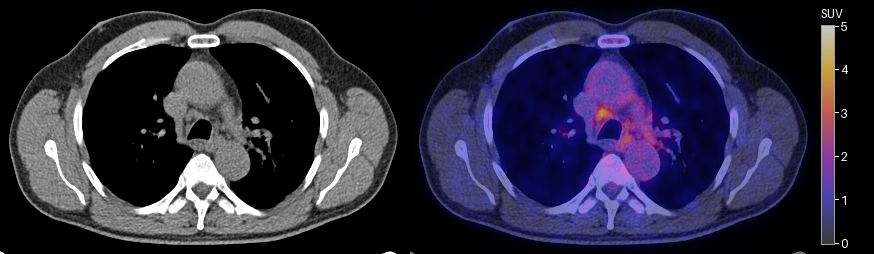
[18F]FDG PET/CT, axial view; left: CT; right: fused PET/CT.
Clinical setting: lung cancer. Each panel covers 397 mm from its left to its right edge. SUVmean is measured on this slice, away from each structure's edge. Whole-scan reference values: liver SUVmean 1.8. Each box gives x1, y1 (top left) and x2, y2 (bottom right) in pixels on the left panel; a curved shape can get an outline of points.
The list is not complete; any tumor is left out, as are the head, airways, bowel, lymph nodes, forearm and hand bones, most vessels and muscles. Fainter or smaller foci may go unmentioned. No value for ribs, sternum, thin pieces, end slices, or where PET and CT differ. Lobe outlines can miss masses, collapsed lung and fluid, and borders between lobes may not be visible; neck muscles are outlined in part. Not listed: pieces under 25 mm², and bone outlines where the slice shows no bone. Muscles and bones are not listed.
Thoracic level.
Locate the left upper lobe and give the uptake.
At x1=211 y1=44 x2=319 y2=193; SUVmean about 0.6, well below the liver.
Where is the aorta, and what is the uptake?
At x1=178 y1=61 x2=222 y2=103 and x1=215 y1=141 x2=250 y2=179; SUVmean about 1.5, below the liver.
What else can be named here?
Left lower lobe: x1=231 y1=178 x2=287 y2=207; SUVmean about 0.6, well below the liver
Right upper lobe: x1=83 y1=44 x2=191 y2=205; SUVmean about 0.6, well below the liver
Right lower lobe: x1=146 y1=180 x2=177 y2=204
Focal uptake in the chest, near the midline, next to the aorta, at x1=186 y1=106 x2=199 y2=120: peak SUV 3.9 in this picture.